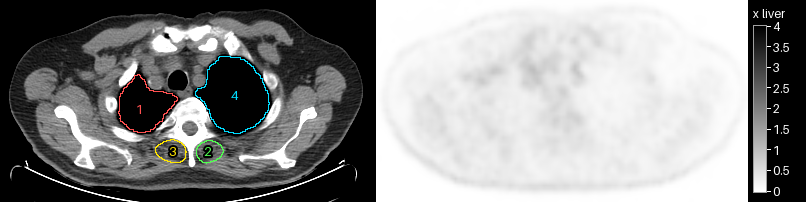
18F-FDG PET/CT, transverse slice; left: CT; right: PET, darker meaning more uptake.
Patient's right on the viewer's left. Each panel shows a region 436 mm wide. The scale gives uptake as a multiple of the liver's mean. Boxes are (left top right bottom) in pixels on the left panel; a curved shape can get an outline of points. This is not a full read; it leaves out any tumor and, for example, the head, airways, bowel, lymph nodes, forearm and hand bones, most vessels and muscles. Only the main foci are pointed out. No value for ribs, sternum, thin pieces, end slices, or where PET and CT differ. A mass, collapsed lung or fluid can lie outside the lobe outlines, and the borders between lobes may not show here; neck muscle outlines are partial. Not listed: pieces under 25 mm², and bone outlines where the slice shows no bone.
Thoracic level.
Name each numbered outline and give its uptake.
1: right upper lobe, mean uptake 0.3 times the liver's
2: left deep back muscles, mean uptake 0.3 times the liver's
3: right deep back muscles, mean uptake 0.4 times the liver's
4: left upper lobe, mean uptake 0.2 times the liver's
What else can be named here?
Left clavicle: (198 37 218 51)
Right clavicle: (150 34 176 51); mean uptake 0.4 times the liver's
Left scapula: outline 310,107 314,109 315,116 302,123 297,135 285,148 286,156 294,161 292,165 283,167 272,157 241,159 243,155 262,156 279,149 295,134 301,112; mean uptake 0.3 times the liver's
Right scapula: outline 59,105 66,105 74,112 84,135 126,151 129,159 112,147 97,145 89,151 93,166 78,165 75,160 81,146 69,123 56,115 55,109; mean uptake 0.4 times the liver's
Sternum: (164 25 211 41)
Vertebrae (parts of two levels): (174 98 204 115) and outline 202,113 205,128 214,136 202,139 193,147 194,163 190,165 188,148 177,138 161,136 175,125 178,118
Right ribs: (119 64 136 86) and (107 98 117 112) and (157 115 173 129) and (114 128 141 141)
Left ribs: (225 33 251 60) and (264 73 276 88) and (261 100 279 128)